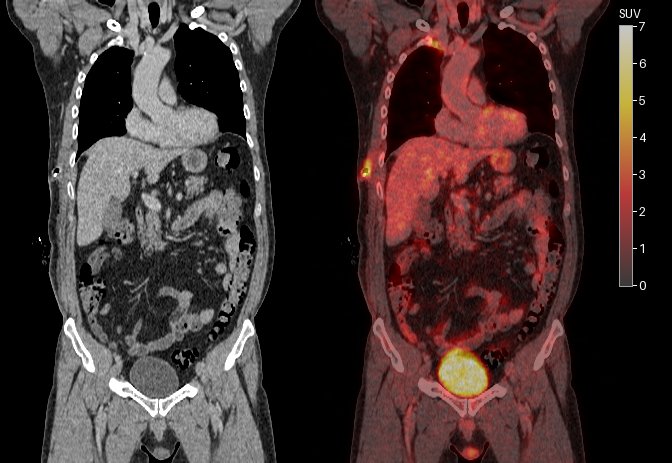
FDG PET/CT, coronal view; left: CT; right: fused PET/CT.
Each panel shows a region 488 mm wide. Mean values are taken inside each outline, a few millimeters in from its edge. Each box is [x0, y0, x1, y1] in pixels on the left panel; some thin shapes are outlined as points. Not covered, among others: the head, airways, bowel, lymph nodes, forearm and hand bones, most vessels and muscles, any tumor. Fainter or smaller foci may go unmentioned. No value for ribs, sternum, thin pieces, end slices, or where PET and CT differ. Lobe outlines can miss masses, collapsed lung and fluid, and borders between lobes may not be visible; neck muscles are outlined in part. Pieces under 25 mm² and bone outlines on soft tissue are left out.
The plane lies in the middle of the trunk.
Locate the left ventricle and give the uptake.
At [165, 111, 211, 140]; mean SUV 2.1.
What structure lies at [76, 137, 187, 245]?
Liver, mean SUV 2.2.
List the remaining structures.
Left ribs: [189, 21, 205, 29] and [218, 34, 225, 42] and [229, 43, 236, 53] and [235, 60, 241, 68] and [240, 81, 245, 91] and [243, 105, 249, 119] and [246, 135, 252, 147] and [254, 167, 258, 179] and [255, 204, 260, 213]
Upper lobe of the left lung: [174, 24, 244, 134]; mean SUV 0.4
Heart muscle: outline 188,105 204,107 214,114 218,128 214,138 207,143 182,145 170,138 165,126 173,127 181,137 190,141 203,139 209,134 212,126 208,116 202,111 193,110 187,111 182,115 176,115 174,111 176,109 187,107; mean SUV 2.0
Right iliac bone: outline 70,317 84,348 89,352 93,370 85,368 81,356 73,348 70,337 64,333 64,324; mean SUV 1.1
Gallbladder: [102, 199, 120, 228]; mean SUV 1.3
Left pubis: outline 185,384 189,384 194,388 194,395 183,396 164,415 161,415 159,413 159,399 177,392; mean SUV 1.6
Middle lobe of the right lung: [76, 107, 131, 156]; mean SUV 0.4
Right iliac or femoral vein: [115, 360, 121, 374]
Pancreas: [140, 210, 160, 246] and [184, 176, 206, 198]; mean SUV 1.4
Left iliopsoas muscle: [204, 326, 239, 408]; mean SUV 0.9
Left iliac bone: outline 245,319 250,322 253,333 246,337 241,351 234,358 232,365 224,368 226,358 240,336; mean SUV 1.2
Left gluteus minimus: [243, 339, 250, 351]
Right ventricle: [154, 127, 178, 147]; mean SUV 1.6
Right gluteus minimus: [67, 343, 76, 365]
Stomach with its contents: [181, 150, 207, 173]; mean SUV 2.4
Bladder: [129, 358, 178, 395]; peak above the display maximum of SUV 7
Right iliac artery: [115, 354, 119, 361]
Left lobe of the thyroid: [159, 0, 166, 23]
Left iliac artery: [198, 362, 204, 366]
Right lobe of the thyroid: [138, 0, 149, 27]; mean SUV 1.8
Aorta: [132, 49, 169, 121]; mean SUV 1.6
Right ribs: [108, 37, 121, 46] and [90, 54, 96, 63] and [78, 73, 84, 81] and [76, 88, 81, 98] and [71, 107, 77, 117] and [73, 124, 76, 138] and [70, 152, 74, 166] and [68, 182, 72, 196]
Lower lobe of the left lung: [242, 135, 244, 138]
Left clavicle: [191, 6, 203, 18]; mean SUV 0.8
Right pubis: outline 110,379 115,379 118,382 128,382 144,396 155,399 156,413 151,415 131,396 118,395 116,391 111,389 109,385; mean SUV 1.4
Upper lobe of the right lung: [79, 47, 133, 115]; mean SUV 0.4
Pulmonary artery: [158, 81, 175, 104]; mean SUV 1.7
Right atrium: [124, 107, 157, 141]; mean SUV 1.5
Right clavicle: [107, 19, 119, 31]; mean SUV 0.8
Left external iliac or femoral vein: [195, 364, 203, 376]
Portal or splenic vein: [141, 193, 161, 211] and [175, 193, 181, 200] and [132, 171, 137, 177]; mean SUV 1.6
Right iliopsoas muscle: [81, 332, 113, 387] and [83, 390, 98, 410]; mean SUV 1.0
Increased uptake in or close to the bladder lies at [129, 349, 177, 395]; peak above the display maximum of SUV 7.
A focus of increased uptake lies in the chest, right of the midline, next to the upper lobe of the right lung and a right rib, at [121, 39, 133, 51]; SUV up to 4.7 here.
There is increased uptake outside the named organs at [54, 161, 60, 175] (SUV up to 5.7 here).